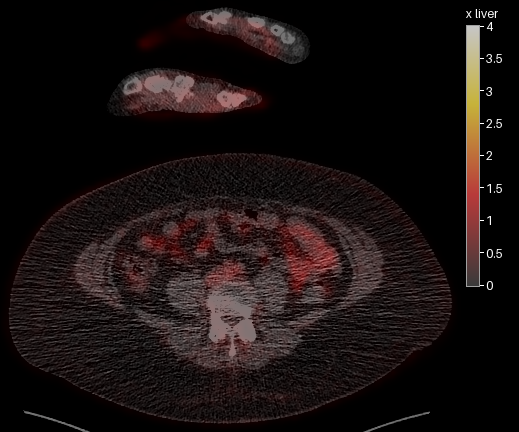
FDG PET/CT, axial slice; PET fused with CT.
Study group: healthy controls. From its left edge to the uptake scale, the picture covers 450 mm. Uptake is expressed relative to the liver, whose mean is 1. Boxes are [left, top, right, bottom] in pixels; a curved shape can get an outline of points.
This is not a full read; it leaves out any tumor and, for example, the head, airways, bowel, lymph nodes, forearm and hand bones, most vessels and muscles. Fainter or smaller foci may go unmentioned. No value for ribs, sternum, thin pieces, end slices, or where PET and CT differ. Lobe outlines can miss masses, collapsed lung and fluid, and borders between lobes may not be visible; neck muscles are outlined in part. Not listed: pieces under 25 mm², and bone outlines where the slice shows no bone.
The slice passes through the abdomen.
| Structure | Location | Uptake |
|---|---|---|
| left common iliac artery | [234, 261, 245, 273] | - |
| right common iliac artery | [222, 260, 233, 271] | - |
| left common iliac vein | [225, 272, 231, 276] | - |
| right common iliac vein | [208, 269, 222, 280] | - |
| left paraspinal muscles | [239, 328, 296, 367] | about 0.2 x liver |
| right paraspinal muscles | [168, 332, 227, 367] | about 0.2 x liver |
| left psoas muscle | [255, 269, 285, 313] | about 0.1 x liver |
| right psoas muscle | [169, 274, 205, 314] | about 0.1 x liver |
| vertebrae (parts of two levels) | [209, 294, 250, 339] and [217, 319, 227, 338] and [238, 319, 248, 339] and [248, 320, 254, 339] and [230, 344, 233, 355] | - |